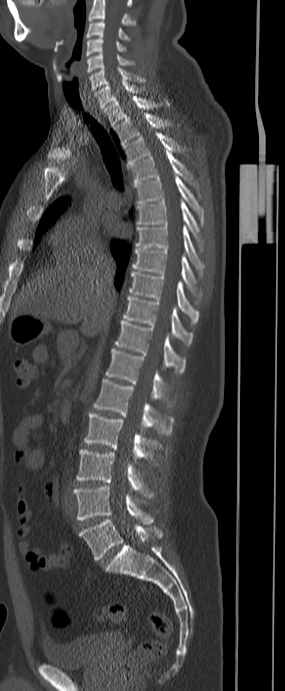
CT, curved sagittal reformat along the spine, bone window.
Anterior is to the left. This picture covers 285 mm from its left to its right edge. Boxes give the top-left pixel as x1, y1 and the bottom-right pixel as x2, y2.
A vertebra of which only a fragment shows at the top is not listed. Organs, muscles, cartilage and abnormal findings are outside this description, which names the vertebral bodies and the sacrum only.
The C2 vertebra is at x1=88 y1=0 x2=103 y2=20 (cut by the top edge). C3: x1=88 y1=23 x2=103 y2=34. C4 at x1=87 y1=40 x2=102 y2=53. The C5 vertebra is at x1=88 y1=56 x2=102 y2=69. C6 at x1=92 y1=73 x2=104 y2=86. The C7 vertebra is at x1=98 y1=87 x2=112 y2=103. T1: x1=106 y1=105 x2=123 y2=121. The T2 vertebra is at x1=116 y1=120 x2=136 y2=141. T3: x1=126 y1=141 x2=148 y2=160. T4 at x1=134 y1=159 x2=156 y2=179. The T5 vertebra is at x1=137 y1=180 x2=162 y2=200. T6 at x1=140 y1=204 x2=166 y2=224. The T7 vertebra is at x1=140 y1=227 x2=167 y2=247. The T8 vertebra is at x1=136 y1=251 x2=166 y2=273. T9: x1=132 y1=274 x2=162 y2=296. T10: x1=126 y1=297 x2=157 y2=323. T11 at x1=118 y1=323 x2=151 y2=350. The T12 vertebra is at x1=106 y1=351 x2=142 y2=380. L1: x1=97 y1=382 x2=131 y2=412. L2: x1=87 y1=415 x2=121 y2=445. L3 at x1=79 y1=451 x2=113 y2=481. L4: x1=77 y1=487 x2=110 y2=519. L5: x1=82 y1=520 x2=120 y2=556. The sacrum and coccyx are at x1=104 y1=543 x2=192 y2=678.